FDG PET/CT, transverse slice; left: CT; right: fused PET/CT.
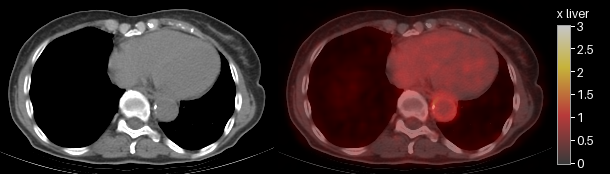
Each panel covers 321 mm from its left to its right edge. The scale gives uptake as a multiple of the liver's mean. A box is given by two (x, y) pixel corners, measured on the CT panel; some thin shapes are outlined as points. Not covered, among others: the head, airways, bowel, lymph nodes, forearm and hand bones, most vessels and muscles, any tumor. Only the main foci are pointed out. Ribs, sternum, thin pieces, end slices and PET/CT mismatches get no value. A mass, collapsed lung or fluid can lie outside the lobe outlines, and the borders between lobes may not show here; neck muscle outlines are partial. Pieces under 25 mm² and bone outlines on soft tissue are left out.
The slice passes through the chest.
Left lower lobe, (160, 74)-(235, 149), mean uptake 0.3 times the liver's. Right lower lobe (29, 43)-(123, 146): mean uptake 0.3 times the liver's. The right middle lobe is at (52, 28)-(110, 69), mean uptake 0.3 times the liver's. Left upper lobe: (220, 56)-(229, 74). Myocardium at outline (196, 41) (213, 50) (218, 62) (217, 73) (212, 83) (200, 94) (186, 98) (175, 97) (168, 91) (191, 91) (206, 80) (212, 66) (209, 53) (201, 47) (189, 47) (162, 63) (156, 72) (152, 65) (173, 48). Left atrium: (156, 77)-(164, 86). The right atrium is at (108, 46)-(149, 84), mean uptake 0.8 times the liver's. Left ventricle (157, 47)-(211, 91): mean uptake 0.7 times the liver's. The right ventricle is at (129, 30)-(195, 66), mean uptake 0.8 times the liver's. Aorta, (155, 97)-(178, 122), mean uptake 0.8 times the liver's. Left deep back muscles, (137, 138)-(169, 155), mean uptake 0.3 times the liver's. Right deep back muscles (97, 135)-(129, 154): mean uptake 0.3 times the liver's. Sternum: (131, 29)-(139, 35). Vertebrae (parts of two levels) at (121, 92)-(149, 120) and outline (119, 123) (131, 130) (139, 130) (147, 126) (157, 133) (159, 138) (155, 141) (145, 133) (133, 137) (124, 131) (117, 130) and (131, 142)-(135, 152). The right ribs are at (32, 45)-(44, 63) and (24, 77)-(30, 94) and (27, 102)-(32, 117) and (35, 127)-(47, 142) and (66, 148)-(87, 154). Left ribs: (230, 65)-(238, 83) and (235, 95)-(240, 110) and (224, 119)-(233, 134) and (165, 140)-(181, 152) and (194, 144)-(214, 156).